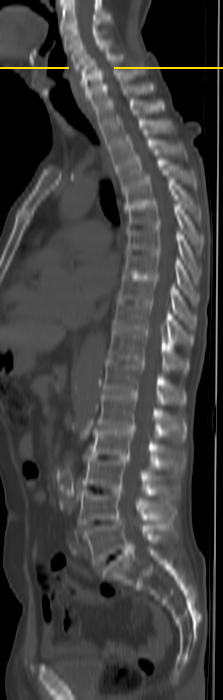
Sagittal CT along the spine; the yellow line, broken over the vertebra, marks the level of the next picture.
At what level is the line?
The line runs through the body of C5.
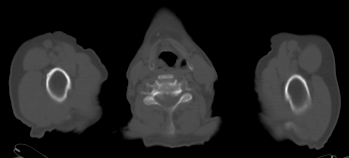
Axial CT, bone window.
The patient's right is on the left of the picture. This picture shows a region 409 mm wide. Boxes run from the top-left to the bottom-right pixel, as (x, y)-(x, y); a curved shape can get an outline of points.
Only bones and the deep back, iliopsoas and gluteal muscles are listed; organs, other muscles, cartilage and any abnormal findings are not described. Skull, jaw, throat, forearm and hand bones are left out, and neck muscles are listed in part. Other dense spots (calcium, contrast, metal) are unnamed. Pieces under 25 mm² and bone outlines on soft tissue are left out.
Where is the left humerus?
At (285, 73)-(310, 113).
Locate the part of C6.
At (179, 93)-(191, 101) and (169, 124)-(173, 133).
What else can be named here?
C5 vertebra: (141, 81)-(191, 104) and (169, 101)-(184, 113)
Left deep back muscles (part): (178, 112)-(192, 127)
Right deep back muscles (part): (147, 114)-(159, 124)
Right humerus: (46, 67)-(70, 102)
Part of C4: (158, 75)-(172, 78)